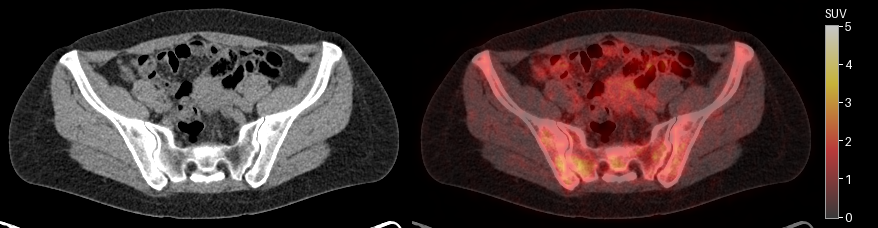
PET/CT with FDG, axial slice; CT on the left, PET fused with CT on the right.
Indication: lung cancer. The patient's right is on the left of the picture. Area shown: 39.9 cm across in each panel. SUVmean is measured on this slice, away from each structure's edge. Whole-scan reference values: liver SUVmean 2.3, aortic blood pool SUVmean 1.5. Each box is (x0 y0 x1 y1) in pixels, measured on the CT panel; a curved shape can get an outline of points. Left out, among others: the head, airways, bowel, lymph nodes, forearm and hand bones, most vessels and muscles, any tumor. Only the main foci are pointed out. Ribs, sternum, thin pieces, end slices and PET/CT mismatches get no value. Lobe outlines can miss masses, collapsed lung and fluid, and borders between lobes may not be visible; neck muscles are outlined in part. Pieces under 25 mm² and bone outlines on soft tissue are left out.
Pelvic level.
Structures:
Right iliac artery: (158 92 163 101)
Left iliac vein: (239 99 252 112)
Right iliac vein: (155 101 166 112)
Left deep back muscles: (216 181 237 191)
Right deep back muscles: (175 181 203 191)
Left gluteus maximus: (272 145 328 183); SUVmean 0.3
Right gluteus maximus: outline 72,144 126,165 143,179 146,188 135,188 84,166 68,152 68,145; SUVmean 0.5
Left gluteus medius: outline 341,70 346,72 351,82 351,100 345,123 337,131 281,157 282,144 296,122 332,95 336,76; SUVmean 0.5
Right gluteus medius: outline 55,82 66,87 82,112 106,125 123,141 131,161 122,160 91,144 72,140 59,131 52,100; SUVmean 0.5
Left gluteus minimus: (313 85 331 104)
Right gluteus minimus: outline 64,72 71,76 78,91 95,111 103,116 103,120 85,111 73,100
Left iliopsoas: (242 55 321 112); SUVmean 0.6
Right iliopsoas: (87 70 157 117); SUVmean 0.6
Left ilium: outline 322,42 337,45 340,57 329,68 321,94 292,119 275,153 268,177 258,186 252,186 245,175 252,171 261,151 258,147 259,122 265,116 285,112 309,94 321,72; SUVmean 1.6
Right ilium: outline 72,50 77,52 81,71 95,94 108,107 125,118 138,119 149,125 148,131 155,139 155,161 164,178 160,189 153,188 145,180 118,127 84,97 75,76 62,63 62,56; SUVmean 1.7
Sacrum: (149 122 258 183); SUVmean 1.9